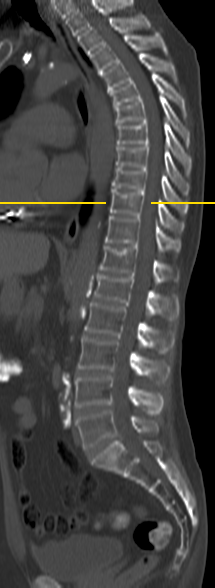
The yellow line on this side view shows where the following axial slice lies.
The line runs through the body of T10.
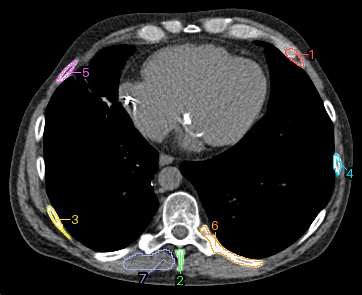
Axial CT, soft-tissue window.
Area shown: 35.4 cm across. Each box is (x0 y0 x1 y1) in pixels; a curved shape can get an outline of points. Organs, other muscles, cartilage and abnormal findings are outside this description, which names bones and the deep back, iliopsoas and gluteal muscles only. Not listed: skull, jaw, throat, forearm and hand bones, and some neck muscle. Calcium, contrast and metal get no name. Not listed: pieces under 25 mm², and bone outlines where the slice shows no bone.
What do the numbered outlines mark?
1: left 6th rib
2: T9 vertebra
3: right 9th rib
4: left 8th rib
5: right 6th rib
6: left 10th rib
7: right deep back muscles
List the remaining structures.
T10 vertebra: (144 192 211 255)
Left 7th rib: (324 101 334 121)
Left 9th rib: (298 210 323 243)
Right 7th rib: (35 118 43 140)
Right 8th rib: (38 158 43 180)
Right 10th rib: (96 249 129 260) and (138 235 150 248)
Sternum: (185 26 199 32)
Left deep back muscles: (184 250 235 275)